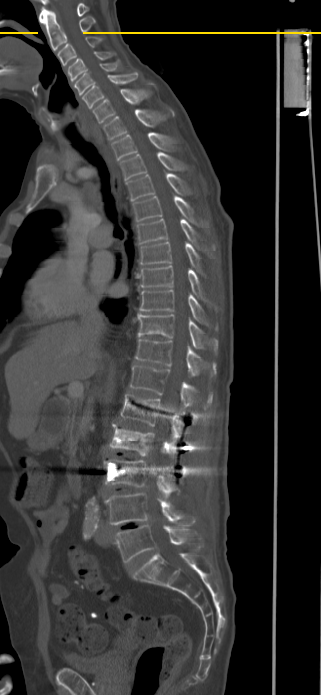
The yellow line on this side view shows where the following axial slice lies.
The line crosses the C2 vertebral body.
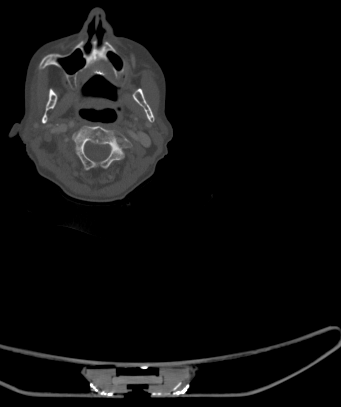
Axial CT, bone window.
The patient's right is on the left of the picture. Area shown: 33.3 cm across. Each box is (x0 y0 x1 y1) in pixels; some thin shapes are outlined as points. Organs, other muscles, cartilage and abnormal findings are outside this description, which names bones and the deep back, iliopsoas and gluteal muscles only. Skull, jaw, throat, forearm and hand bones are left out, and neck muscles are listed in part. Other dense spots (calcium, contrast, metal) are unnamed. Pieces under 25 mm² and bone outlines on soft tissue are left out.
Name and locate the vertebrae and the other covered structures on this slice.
C2 vertebra: (73 126 131 169)